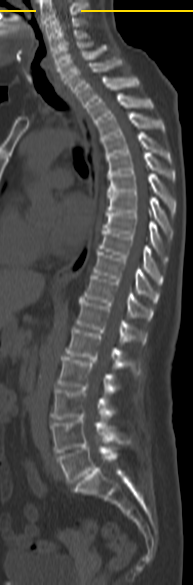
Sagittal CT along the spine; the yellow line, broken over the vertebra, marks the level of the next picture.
The line runs through the body of C2.
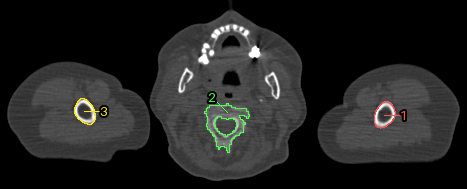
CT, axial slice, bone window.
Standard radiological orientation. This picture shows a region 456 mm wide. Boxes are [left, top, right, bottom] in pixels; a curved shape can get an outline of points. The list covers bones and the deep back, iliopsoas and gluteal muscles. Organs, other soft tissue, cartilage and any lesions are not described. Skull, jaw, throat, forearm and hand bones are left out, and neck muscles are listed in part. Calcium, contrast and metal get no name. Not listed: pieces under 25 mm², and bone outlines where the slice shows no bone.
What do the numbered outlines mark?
1: left humerus
2: C2 vertebra
3: right humerus